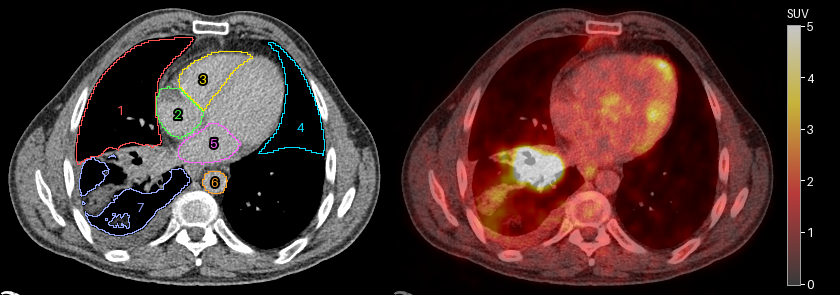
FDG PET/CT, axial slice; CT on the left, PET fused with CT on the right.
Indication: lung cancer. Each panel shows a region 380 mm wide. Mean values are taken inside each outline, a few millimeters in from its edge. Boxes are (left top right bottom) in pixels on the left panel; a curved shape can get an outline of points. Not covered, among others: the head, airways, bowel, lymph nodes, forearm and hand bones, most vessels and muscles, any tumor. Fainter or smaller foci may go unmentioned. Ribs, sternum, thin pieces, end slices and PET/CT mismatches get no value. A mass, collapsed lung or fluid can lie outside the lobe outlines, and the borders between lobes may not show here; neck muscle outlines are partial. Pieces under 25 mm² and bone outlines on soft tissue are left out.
The slice passes through the chest.
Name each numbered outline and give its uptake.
1: right middle lobe, SUVmean about 0.8
2: right atrium, SUVmean about 1.6
3: right ventricle, SUVmean about 1.4
4: left upper lobe, SUVmean about 0.5
5: left atrium, SUVmean about 1.6
6: aorta, SUVmean about 1.4
7: right lower lobe, SUVmean about 1.5
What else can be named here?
Left lower lobe: (224 148 324 249); SUVmean about 0.7
Myocardium: outline 253,57 266,57 277,63 286,92 280,119 273,132 257,147 244,148 241,143 264,127 273,108 276,85 270,69 256,65 226,102 214,107 207,115 207,106 231,74; SUVmean about 2.1
Left ventricle: (208 66 275 142); SUVmean about 2.0
Left deep back muscles: (204 248 249 272); SUVmean about 1.1
Right deep back muscles: (139 245 190 270); SUVmean about 0.9
Left scapula: (338 189 354 216)
Right scapula: outline 38,171 49,189 53,207 63,220 63,225 54,218 39,195 35,178
Sternum: (192 20 228 34)
Vertebrae (parts of three levels): (188 193 217 213) and (204 230 215 239) and (178 231 187 239) and (176 237 215 255) and (196 259 200 264)
Right ribs: (71 91 86 130) and (64 162 73 196) and (74 211 92 242) and (150 220 177 246) and (107 251 129 261)
Left ribs: (311 82 326 119) and (327 149 335 182) and (316 194 332 227) and outline 219,219 239,241 249,248 247,253 233,249 217,233 215,226 and (276 239 306 262)
Increased uptake in the chest, right of the midline, next to the right lower lobe and the right middle lobe covers (107 145 171 190) (peak over SUV 5, where the scale ends).